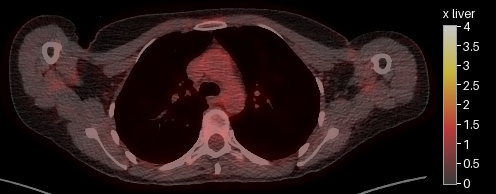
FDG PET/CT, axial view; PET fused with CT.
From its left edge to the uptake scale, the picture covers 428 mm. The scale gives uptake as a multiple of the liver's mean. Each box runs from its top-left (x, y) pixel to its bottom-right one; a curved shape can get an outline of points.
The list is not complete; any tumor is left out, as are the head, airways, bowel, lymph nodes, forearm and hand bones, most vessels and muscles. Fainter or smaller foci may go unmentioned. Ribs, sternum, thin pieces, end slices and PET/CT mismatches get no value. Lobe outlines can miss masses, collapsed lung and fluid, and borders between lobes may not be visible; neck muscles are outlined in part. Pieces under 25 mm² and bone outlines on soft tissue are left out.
Thoracic level.
Anatomy and uptake:
Left lower lobe: (230, 117) to (300, 158); mean uptake 0.2 times the liver's
Right lower lobe: outline (200, 117) (199, 133) (191, 146) (177, 158) (161, 162) (160, 160) (177, 146) (190, 125)
Left upper lobe: (213, 27) to (318, 144); mean uptake 0.2 times the liver's
Right upper lobe: (115, 31) to (211, 161); mean uptake 0.2 times the liver's
Aorta: (204, 50) to (245, 113); mean uptake 0.8 times the liver's
Left deep back muscles: (222, 155) to (248, 171); mean uptake 0.4 times the liver's
Right deep back muscles: (188, 157) to (213, 171); mean uptake 0.3 times the liver's
Left humerus: (371, 53) to (391, 73); mean uptake 0.2 times the liver's
Right humerus: (42, 41) to (61, 63); mean uptake 0.3 times the liver's
Left scapula: (298, 127) to (337, 165)
Right scapula: (86, 127) to (125, 168)
Sternum: (195, 20) to (226, 30)
Vertebrae (parts of two levels): (206, 109) to (227, 119) and outline (205, 117) (217, 128) (228, 126) (227, 144) (230, 150) (218, 156) (203, 153) (188, 162) (189, 157) (205, 144) and (234, 151) to (242, 158) and (216, 163) to (219, 173)
Right ribs: (136, 42) to (151, 62) and (109, 103) to (114, 116) and (111, 131) to (118, 144) and outline (200, 133) (203, 138) (200, 147) (185, 162) (169, 169) (163, 170) (160, 168) (185, 154) (195, 144) and (126, 152) to (136, 164)
Left ribs: (259, 25) to (282, 37) and (316, 78) to (322, 93) and (319, 112) to (324, 125) and outline (231, 131) (241, 146) (265, 160) (266, 163) (255, 162) (234, 148) (229, 142) and (299, 143) to (307, 156)